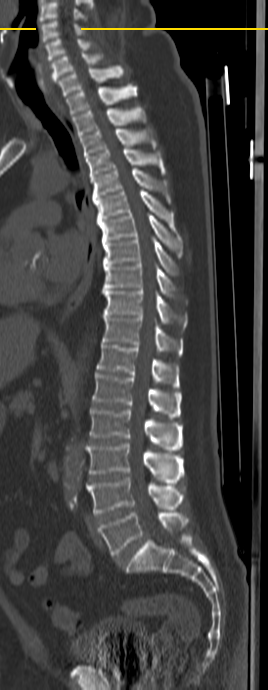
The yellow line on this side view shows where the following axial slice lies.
Level: C4.
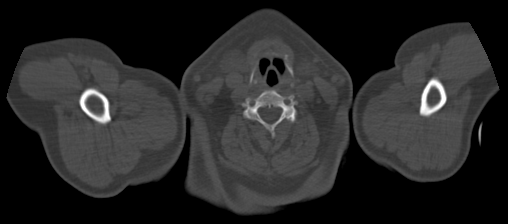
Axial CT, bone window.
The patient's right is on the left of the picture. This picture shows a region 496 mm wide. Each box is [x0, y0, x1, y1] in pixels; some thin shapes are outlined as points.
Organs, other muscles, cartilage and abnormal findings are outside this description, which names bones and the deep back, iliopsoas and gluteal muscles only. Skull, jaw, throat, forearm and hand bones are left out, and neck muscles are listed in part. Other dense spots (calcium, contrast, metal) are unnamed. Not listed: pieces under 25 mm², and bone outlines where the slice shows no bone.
The C4 vertebra is at outline 269,90 281,96 292,95 295,101 292,105 294,120 282,118 272,130 274,137 260,121 244,115 247,107 242,106 247,98 255,99. Left humerus: [419, 77, 446, 117]. The right humerus is at [79, 87, 110, 124].